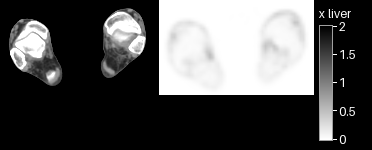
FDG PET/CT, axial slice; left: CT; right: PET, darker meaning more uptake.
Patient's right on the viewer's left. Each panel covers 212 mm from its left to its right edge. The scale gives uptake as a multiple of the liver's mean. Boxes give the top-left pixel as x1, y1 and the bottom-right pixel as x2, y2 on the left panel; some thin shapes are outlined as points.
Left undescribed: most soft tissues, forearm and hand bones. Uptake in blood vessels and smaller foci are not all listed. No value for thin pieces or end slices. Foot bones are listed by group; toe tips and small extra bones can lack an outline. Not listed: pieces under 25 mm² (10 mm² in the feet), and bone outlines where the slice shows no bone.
Ankle or foot level.
Outlined structures:
- Left fibula: x1=128 y1=35 x2=144 y2=53; mean uptake 0.1 times the liver's
- Right fibula: x1=10 y1=47 x2=26 y2=68; mean uptake 0.1 times the liver's
- Left tibia: x1=105 y1=12 x2=140 y2=35; mean uptake 0.1 times the liver's
- Right tibia: x1=16 y1=21 x2=46 y2=39; mean uptake 0.1 times the liver's
- Left tarsal bones: x1=111 y1=28 x2=134 y2=46
- Right tarsal bones: x1=15 y1=32 x2=44 y2=57 and x1=48 y1=72 x2=54 y2=79; mean uptake 0.1 times the liver's